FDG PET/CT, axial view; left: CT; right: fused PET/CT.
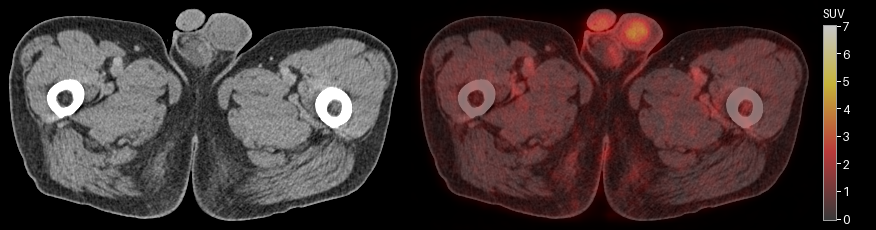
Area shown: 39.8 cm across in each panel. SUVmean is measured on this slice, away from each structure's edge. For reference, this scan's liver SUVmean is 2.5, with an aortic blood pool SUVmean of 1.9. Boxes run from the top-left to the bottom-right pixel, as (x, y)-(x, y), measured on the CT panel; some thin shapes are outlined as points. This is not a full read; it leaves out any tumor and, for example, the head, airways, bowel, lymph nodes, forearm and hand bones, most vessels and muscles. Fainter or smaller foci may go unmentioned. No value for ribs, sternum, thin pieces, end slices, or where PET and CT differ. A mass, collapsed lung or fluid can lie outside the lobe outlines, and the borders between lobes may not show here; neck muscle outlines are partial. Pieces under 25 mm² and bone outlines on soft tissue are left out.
Level of the upper thighs, below the pelvic bones.
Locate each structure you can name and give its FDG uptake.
The left gluteus maximus is at (256, 144)-(347, 197), SUVmean 0.6. Right gluteus maximus, (46, 135)-(129, 194), SUVmean 0.7. Left femur, (315, 86)-(351, 127), SUVmean 0.9. Right femur, (47, 79)-(84, 117), SUVmean 0.8.